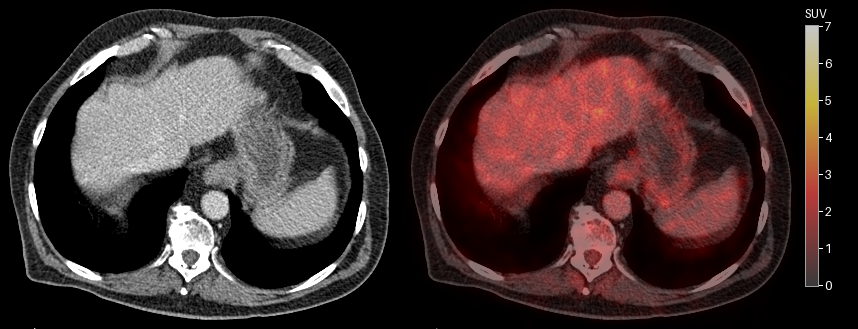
FDG PET/CT, axial slice; CT on the left, PET fused with CT on the right.
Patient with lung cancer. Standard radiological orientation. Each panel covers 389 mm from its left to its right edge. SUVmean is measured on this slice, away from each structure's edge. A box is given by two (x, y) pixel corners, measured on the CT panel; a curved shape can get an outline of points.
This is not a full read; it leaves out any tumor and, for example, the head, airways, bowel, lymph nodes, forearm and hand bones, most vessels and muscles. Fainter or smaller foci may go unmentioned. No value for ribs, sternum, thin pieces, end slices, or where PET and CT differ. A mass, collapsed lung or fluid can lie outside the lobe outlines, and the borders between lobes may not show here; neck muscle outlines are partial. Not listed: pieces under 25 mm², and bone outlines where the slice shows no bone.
Level of the lung bases and upper abdomen.
| Structure | Location | Uptake |
|---|---|---|
| liver | (73, 57)-(246, 188) | SUVmean 2.0 |
| left lower lobe | outline (344, 123) (351, 124) (356, 137) (362, 191) (351, 236) (343, 250) (322, 270) (289, 285) (261, 286) (241, 279) (230, 270) (223, 256) (224, 240) (232, 228) (230, 198) (239, 201) (242, 213) (269, 238) (257, 241) (264, 249) (291, 251) (320, 243) (332, 233) (343, 216) (353, 180) (346, 146) (336, 133) (321, 124) (331, 127) | SUVmean 0.3, well below the liver |
| right lower lobe | (35, 115)-(186, 271) | SUVmean 0.3, well below the liver |
| right middle lobe | outline (109, 58) (97, 86) (78, 104) (74, 114) (50, 119) (67, 90) | SUVmean 0.3, well below the liver |
| left upper lobe | (298, 73)-(348, 126) | SUVmean 0.2, well below the liver |
| spleen | (256, 169)-(336, 234) | SUVmean 1.4, below the liver |
| stomach | (232, 117)-(292, 209) | SUVmean 1.0, below the liver |
| aorta | (201, 190)-(229, 219) | SUVmean 1.5, below the liver |
| inferior vena cava | (149, 150)-(179, 168) | SUVmean 1.8, similar to the liver |
| left deep back muscles | (192, 275)-(251, 302) | SUVmean 0.9 |
| right deep back muscles | (123, 269)-(180, 291) | SUVmean 0.9 |
| vertebrae (parts of three levels) | (170, 214)-(212, 265) and (169, 261)-(206, 280) and (181, 287)-(186, 294) | SUVmean 1.6 |
| right ribs | (70, 64)-(90, 85) and (33, 121)-(45, 146) and (29, 184)-(37, 219) and (157, 246)-(170, 263) and (67, 261)-(100, 279) | - |
| left ribs | (329, 87)-(348, 116) and (360, 147)-(366, 171) and (355, 203)-(365, 234) and (212, 250)-(223, 272) and (287, 264)-(334, 293) | - |